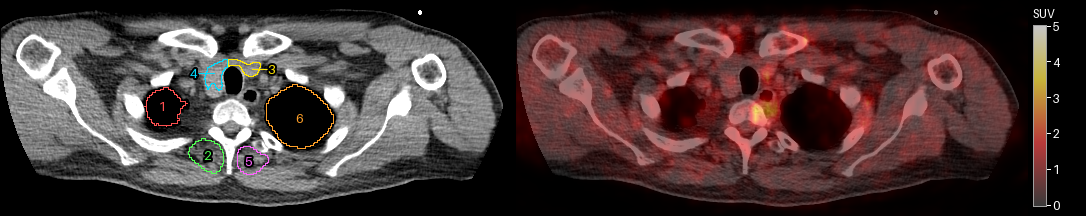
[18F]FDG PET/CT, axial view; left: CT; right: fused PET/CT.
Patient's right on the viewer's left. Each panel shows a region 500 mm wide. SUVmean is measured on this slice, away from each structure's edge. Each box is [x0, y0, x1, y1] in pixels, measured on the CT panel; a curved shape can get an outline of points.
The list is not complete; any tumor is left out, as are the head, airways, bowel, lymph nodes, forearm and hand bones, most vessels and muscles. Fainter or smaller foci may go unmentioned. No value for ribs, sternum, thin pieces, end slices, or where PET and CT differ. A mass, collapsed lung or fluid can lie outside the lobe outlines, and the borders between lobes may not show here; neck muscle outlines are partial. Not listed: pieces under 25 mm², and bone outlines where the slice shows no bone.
Level of the thoracic inlet.
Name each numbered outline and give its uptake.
1: right upper lobe
2: right deep back muscles, SUVmean 0.7
3: left thyroid lobe
4: right thyroid lobe, SUVmean 0.8
5: left deep back muscles, SUVmean 0.7
6: left upper lobe, SUVmean 0.3
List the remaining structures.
Left clavicle: [244, 31, 291, 55]; SUVmean 1.2
Right clavicle: [159, 29, 215, 56]; SUVmean 0.6
Left humerus: [412, 53, 445, 89]; SUVmean 0.8
Right humerus: [16, 35, 59, 81]; SUVmean 0.8
Left scapula: outline 402,86 406,86 410,93 407,112 390,118 375,141 343,161 332,175 330,170 337,163 359,151 380,131 389,102; SUVmean 0.8
Right scapula: outline 59,68 66,69 76,86 75,105 83,121 124,150 134,160 132,162 123,163 117,151 84,127 64,101 44,90 44,82; SUVmean 0.7
Vertebrae (parts of two levels): [214, 100, 250, 123] and outline 211,129 222,132 224,137 231,140 237,135 250,134 247,139 234,147 230,173 228,173 228,157 223,144 209,134 and [238, 129, 250, 134] and [254, 140, 267, 151]; SUVmean 1.7
Right ribs: [151, 74, 171, 86] and [126, 95, 143, 117] and [129, 131, 186, 151]
Left ribs: [286, 70, 308, 83] and [324, 89, 344, 106] and [323, 127, 347, 153] and [260, 131, 282, 150]